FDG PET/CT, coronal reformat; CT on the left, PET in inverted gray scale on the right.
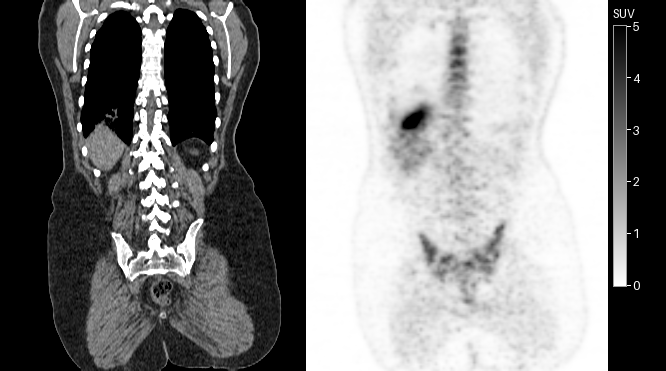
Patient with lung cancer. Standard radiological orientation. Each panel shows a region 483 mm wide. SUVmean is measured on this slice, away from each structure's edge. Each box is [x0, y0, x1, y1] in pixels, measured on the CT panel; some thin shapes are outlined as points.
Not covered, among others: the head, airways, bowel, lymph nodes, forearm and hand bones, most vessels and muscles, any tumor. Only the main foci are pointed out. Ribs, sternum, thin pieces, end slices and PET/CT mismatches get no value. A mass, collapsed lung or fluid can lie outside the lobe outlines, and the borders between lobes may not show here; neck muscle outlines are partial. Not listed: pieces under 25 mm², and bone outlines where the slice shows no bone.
The plane lies in the back part of the trunk.
| Structure | Location | Uptake |
|---|---|---|
| left kidney | [189, 150, 198, 155] | - |
| liver | [86, 129, 125, 170] | SUVmean about 2.0 |
| left lower lobe | [164, 26, 216, 143] | SUVmean about 0.4 |
| right lower lobe | [81, 24, 141, 141] | SUVmean about 0.5 |
| left upper lobe | [169, 9, 206, 31] | SUVmean about 0.4 |
| right upper lobe | [101, 11, 137, 27] | - |
| left deep back muscles | [171, 208, 189, 228] and [166, 185, 183, 198] and [156, 0, 165, 8] and [166, 174, 174, 181] | - |
| right deep back muscles | [114, 195, 146, 246] and [130, 0, 146, 8] | SUVmean about 0.6 |
| left gluteus maximus | [172, 245, 248, 351] | SUVmean about 0.6 |
| right gluteus maximus | [88, 255, 149, 364] | SUVmean about 0.7 |
| left gluteus medius | [196, 229, 206, 248] | SUVmean about 0.8 |
| left ilium | outline 199,217 203,220 194,234 194,258 189,273 187,273 185,267 186,259 183,253 177,250 177,245 183,243 191,223 | SUVmean about 2.5 |
| right ilium | [111, 232, 131, 276] | SUVmean about 2.8 |
| sacrum and coccyx | [128, 234, 185, 280] and [160, 313, 164, 318] | SUVmean about 2.4 |
| left scapula | outline 229,2 231,2 231,8 228,14 226,15 225,19 225,29 228,36 229,45 229,76 227,76 228,49 226,32 224,29 223,22 215,16 213,16 210,9 212,9 213,12 217,15 223,15 | - |
| right scapula | outline 72,0 77,0 80,10 84,13 85,11 97,9 95,14 85,16 80,24 75,45 74,70 73,52 80,19 | - |
| vertebrae (parts of 17 levels) | [148, 0, 153, 3] and [165, 0, 169, 5] and [132, 4, 139, 10] and [142, 6, 162, 14] and [144, 15, 148, 23] and [158, 15, 163, 23] and [144, 30, 162, 42] and [142, 43, 159, 57] and [142, 56, 159, 61] and [141, 62, 159, 68] and [141, 71, 159, 83] and [141, 84, 159, 96] and [142, 99, 145, 106] and [156, 99, 159, 106] and [140, 111, 144, 119] and [155, 111, 160, 126] and [139, 124, 147, 145] and [151, 126, 163, 147] and outline 158,141 163,153 162,155 160,153 157,154 159,157 157,159 157,168 153,166 150,160 148,166 144,168 143,156 130,155 130,152 136,152 139,149 141,142 145,152 156,152 and [158, 159, 163, 168] and [138, 161, 143, 171] and [169, 167, 173, 171] and [130, 169, 132, 173] and [144, 171, 159, 188] and [160, 178, 165, 186] and [139, 182, 143, 188] and [172, 182, 176, 186] and [145, 187, 163, 205] and [164, 195, 170, 207] and [141, 199, 144, 205] and [172, 200, 178, 205] and [147, 204, 166, 222] and [167, 214, 169, 218] and [142, 215, 145, 220] and [149, 219, 168, 233] | SUVmean about 2.6 |
| right ribs | [111, 2, 132, 8] and [97, 13, 105, 21] and [136, 17, 141, 21] and [142, 28, 144, 33] and [90, 30, 94, 38] and [85, 45, 89, 51] and [84, 60, 88, 68] and [81, 77, 85, 85] and [139, 81, 140, 89] and [136, 94, 141, 104] and [79, 97, 82, 108] and [134, 112, 138, 119] and [76, 124, 80, 130] and [133, 133, 137, 143] and [81, 146, 85, 155] and [94, 169, 98, 175] | - |
| left ribs | [197, 11, 206, 20] and [166, 13, 171, 20] and [207, 26, 211, 35] and [162, 28, 164, 35] and [212, 41, 215, 48] and [213, 56, 217, 65] and [214, 75, 217, 83] and [161, 82, 163, 91] and [215, 94, 218, 104] and [161, 94, 166, 104] and [161, 114, 165, 121] and [216, 118, 218, 126] and [164, 135, 169, 143] and [212, 142, 216, 151] and [203, 163, 207, 170] | - |
Focal uptake in the right lung field, in or next to the right lower lobe, at [96, 107, 119, 128]: peak over SUV 5, where the scale ends.